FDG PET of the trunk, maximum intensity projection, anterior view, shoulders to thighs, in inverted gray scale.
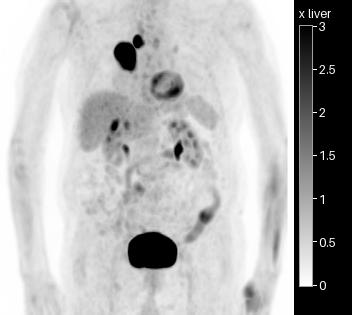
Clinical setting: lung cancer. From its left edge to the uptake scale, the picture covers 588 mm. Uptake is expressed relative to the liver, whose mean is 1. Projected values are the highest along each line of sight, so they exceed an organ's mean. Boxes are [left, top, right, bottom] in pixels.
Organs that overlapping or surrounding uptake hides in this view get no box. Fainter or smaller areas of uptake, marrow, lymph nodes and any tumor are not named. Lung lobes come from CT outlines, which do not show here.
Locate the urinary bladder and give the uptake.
At [126, 232, 177, 270]; peak over 3 x liver, where the scale ends.
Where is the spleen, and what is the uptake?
At [180, 94, 217, 133]; projected value about 0.8 x the liver's mean.
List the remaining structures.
Right kidney: [98, 112, 133, 173]; peak over 3 x liver, where the scale ends
Left kidney: [162, 114, 202, 173]; peak over 3 x liver, where the scale ends
Liver: [78, 90, 163, 153]; projected value about 1.1 x the liver's mean
Heart: [110, 64, 183, 108]; peak over 3 x liver, where the scale ends
There is a focus of increased uptake in the chest, right of the midline (peak over 3 x liver, where the scale ends), at [132, 34, 145, 50]. An area of increased uptake lies in the right lung field, in or next to the right upper lobe, covering [113, 43, 136, 73]; peak over 3 x liver, where the scale ends.
Further increased uptake at [199, 212, 210, 223] (peak uptake 2.6 times the liver's mean) lies outside the named organs, though on this projection it may overlap them.